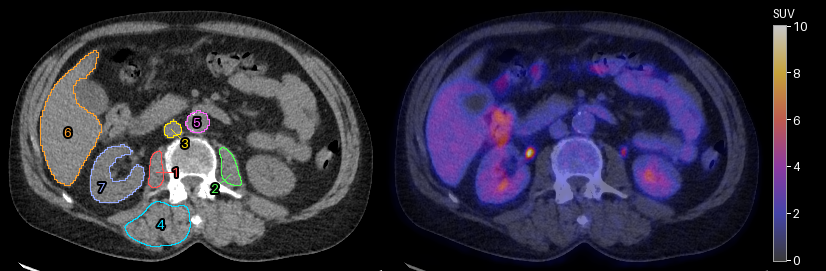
FDG PET/CT, axial slice; CT on the left, PET fused with CT on the right.
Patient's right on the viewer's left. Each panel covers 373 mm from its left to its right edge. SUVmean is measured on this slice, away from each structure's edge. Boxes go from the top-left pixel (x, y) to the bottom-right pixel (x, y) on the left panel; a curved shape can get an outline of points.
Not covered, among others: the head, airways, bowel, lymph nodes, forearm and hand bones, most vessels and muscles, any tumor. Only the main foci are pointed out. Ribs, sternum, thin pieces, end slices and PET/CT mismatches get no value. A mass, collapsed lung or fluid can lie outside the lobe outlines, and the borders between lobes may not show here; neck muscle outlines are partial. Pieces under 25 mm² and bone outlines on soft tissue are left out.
Abdominal level.
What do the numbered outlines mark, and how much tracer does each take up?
1: right psoas, SUVmean 0.6
2: left psoas, SUVmean 0.6
3: inferior vena cava, SUVmean 1.9
4: right deep back muscles, SUVmean 0.6
5: aorta, SUVmean 2.1
6: liver, SUVmean 2.8
7: right kidney, SUVmean 3.3
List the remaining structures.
Gallbladder: (74, 79) to (107, 114); SUVmean 1.5
Left kidney: (247, 155) to (295, 195); SUVmean 3.2
Pancreas: (148, 95) to (186, 118); SUVmean 1.4
Left deep back muscles: (202, 198) to (260, 243); SUVmean 0.6
Vertebrae (parts of two levels): (166, 138) to (239, 203) and (177, 190) to (186, 200) and (198, 190) to (204, 196) and (192, 216) to (199, 223); SUVmean 2.0
Increased uptake in or close to the left kidney lies at (258, 169) to (275, 182); peak SUV 5.6 in this picture. On PET there is increased uptake at (109, 166) to (113, 173), (109, 172) to (123, 192) and (139, 147) to (148, 158), in or next to the right kidney (highest among them: peak above SUV 10, the top of the scale).
There is also increased uptake at (105, 109) to (124, 148) (peak SUV 6.1 in this picture).